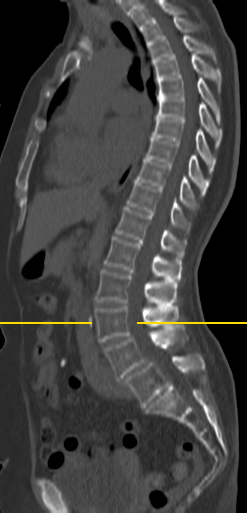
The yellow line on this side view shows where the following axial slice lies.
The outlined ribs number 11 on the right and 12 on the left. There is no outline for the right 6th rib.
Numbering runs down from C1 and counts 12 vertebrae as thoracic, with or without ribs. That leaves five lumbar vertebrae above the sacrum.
The line crosses the L3 vertebral body.
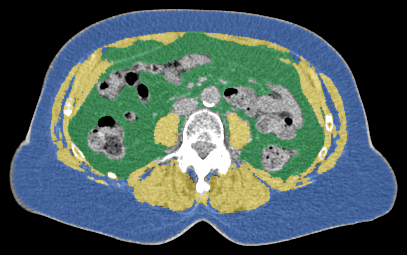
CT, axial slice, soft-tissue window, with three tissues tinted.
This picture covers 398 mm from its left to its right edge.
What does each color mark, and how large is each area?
Yellow: skeletal muscle, 118 cm²
Blue: subcutaneous fat, 278 cm²
Green: visceral fat, 152 cm²